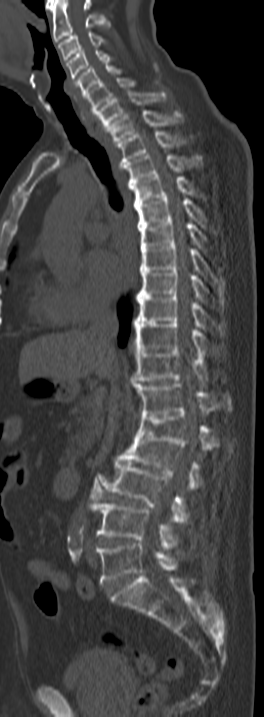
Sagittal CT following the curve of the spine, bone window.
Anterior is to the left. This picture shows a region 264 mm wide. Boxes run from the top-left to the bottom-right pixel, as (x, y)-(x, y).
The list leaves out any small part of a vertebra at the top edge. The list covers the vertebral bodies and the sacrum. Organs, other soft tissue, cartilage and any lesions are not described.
The C2 vertebra is at (52, 0)-(71, 41) (cut by the top edge). C3: (61, 36)-(79, 56). The C4 vertebra is at (68, 53)-(86, 73). The C5 vertebra is at (78, 70)-(97, 90). The C6 vertebra is at (87, 85)-(110, 105). C7 at (99, 100)-(121, 121). T1 at (109, 118)-(133, 139). T2: (120, 137)-(144, 158). T3 at (126, 158)-(154, 179). The T4 vertebra is at (133, 179)-(161, 201). T5: (137, 200)-(167, 224). T6 at (143, 222)-(172, 245). T7 at (143, 246)-(175, 269). T8 at (143, 273)-(177, 295). T9 at (140, 297)-(177, 322). The T10 vertebra is at (137, 324)-(177, 350). T11 at (136, 354)-(178, 380). T12 at (140, 384)-(181, 413). L1: (139, 416)-(185, 443). The L2 vertebra is at (125, 436)-(180, 472). The L3 vertebra is at (110, 465)-(166, 502). The L4 vertebra is at (101, 504)-(148, 538). L5 at (101, 543)-(142, 578). Sacrum and coccyx at (110, 573)-(225, 707).